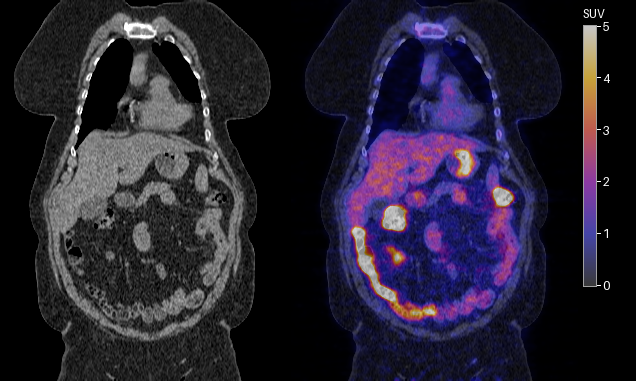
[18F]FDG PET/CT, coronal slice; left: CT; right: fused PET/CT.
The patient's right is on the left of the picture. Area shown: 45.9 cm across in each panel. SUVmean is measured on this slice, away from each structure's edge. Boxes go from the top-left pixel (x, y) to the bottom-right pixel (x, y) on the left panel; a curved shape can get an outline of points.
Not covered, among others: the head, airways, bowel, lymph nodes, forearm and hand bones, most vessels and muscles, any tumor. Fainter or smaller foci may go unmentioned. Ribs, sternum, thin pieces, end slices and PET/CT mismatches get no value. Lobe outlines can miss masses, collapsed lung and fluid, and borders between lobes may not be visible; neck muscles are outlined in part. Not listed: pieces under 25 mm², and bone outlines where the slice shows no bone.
The plane lies in the middle of the trunk.
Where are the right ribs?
At (124, 26) to (128, 35) and (107, 39) to (113, 46) and (95, 58) to (98, 65) and (86, 73) to (91, 80) and (82, 90) to (87, 98) and (78, 107) to (81, 113) and (76, 126) to (78, 132) and (71, 146) to (75, 155).
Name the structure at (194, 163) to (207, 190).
Spleen, SUVmean about 1.4, below the liver.
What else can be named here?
Left ribs: (164, 36) to (172, 42) and (183, 56) to (188, 63) and (193, 71) to (199, 80) and (200, 90) to (204, 98) and (203, 109) to (207, 115) and (205, 130) to (209, 140) and (214, 152) to (216, 157)
Myocardium: (175, 103) to (190, 121)
Sternum: (126, 23) to (155, 38)
Right ventricle: (135, 81) to (182, 130); SUVmean about 1.2, below the liver
Right lower lobe: (76, 137) to (82, 145)
Pulmonary artery: (154, 79) to (159, 80)
Right atrium: (119, 96) to (128, 104)
Right upper lobe: (88, 39) to (130, 97); SUVmean about 0.3, well below the liver
Aorta: (129, 56) to (143, 83); SUVmean about 1.4, below the liver
Liver: outline (91, 131) (98, 131) (102, 137) (128, 137) (140, 131) (149, 131) (150, 133) (157, 133) (169, 139) (174, 139) (188, 146) (188, 149) (165, 149) (164, 151) (159, 151) (147, 163) (142, 174) (133, 183) (125, 183) (123, 185) (118, 181) (113, 192) (105, 198) (91, 196) (82, 202) (78, 206) (78, 217) (75, 218) (75, 222) (67, 230) (60, 232) (54, 217) (53, 205) (60, 191) (63, 191) (73, 179) (79, 164) (79, 145); SUVmean about 2.1
Left upper lobe: (152, 43) to (200, 102); SUVmean about 0.3, well below the liver
Pancreas: (136, 182) to (169, 205); SUVmean about 1.2, below the liver
Gallbladder: (79, 197) to (106, 219); SUVmean about 0.7, well below the liver
Portal and splenic vein: (120, 163) to (124, 168)
Right middle lobe: (79, 94) to (122, 136); SUVmean about 0.3, well below the liver
Stomach: (154, 150) to (188, 179); SUVmean about 3.5; within 1 cm of its outline or inside it: peak over SUV 5, where the scale ends
There is increased uptake outside the named organs at (132, 308) to (143, 314), (103, 253) to (110, 262) and (120, 310) to (129, 314) (highest among them: peak over SUV 5, where the scale ends). Uptake is also increased at (60, 227) to (107, 309), (91, 206) to (113, 230) and (202, 188) to (221, 205) (highest among them: peak over SUV 5, where the scale ends).